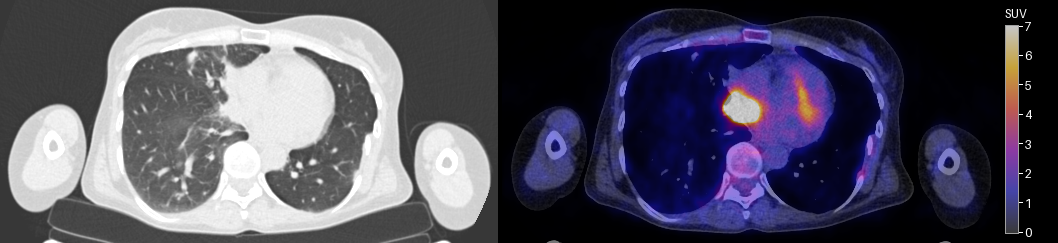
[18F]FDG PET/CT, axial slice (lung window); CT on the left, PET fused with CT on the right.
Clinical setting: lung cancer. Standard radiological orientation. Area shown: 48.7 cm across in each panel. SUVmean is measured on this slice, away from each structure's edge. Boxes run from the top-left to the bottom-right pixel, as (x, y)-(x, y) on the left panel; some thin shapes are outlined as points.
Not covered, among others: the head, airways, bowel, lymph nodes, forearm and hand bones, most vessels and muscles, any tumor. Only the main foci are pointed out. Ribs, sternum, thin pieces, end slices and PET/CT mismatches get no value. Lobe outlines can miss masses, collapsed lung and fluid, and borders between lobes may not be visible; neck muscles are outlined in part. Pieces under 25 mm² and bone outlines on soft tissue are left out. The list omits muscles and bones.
Thoracic level.
Structures:
Left lower lobe: (265, 140)-(363, 212); SUVmean about 0.5
Right lower lobe: (122, 77)-(247, 213); SUVmean about 0.7 outside the focus
Right middle lobe: (128, 43)-(269, 104); SUVmean about 0.8
Left upper lobe: (294, 48)-(377, 144); SUVmean about 0.4
Myocardium: (296, 92)-(327, 138); SUVmean about 2.9
Left atrium: (254, 114)-(300, 141); SUVmean about 2.0
Right atrium: (228, 65)-(267, 118); SUVmean about 3.9
Left ventricle: (281, 97)-(306, 127); SUVmean about 2.9
Right ventricle: (281, 62)-(324, 95); SUVmean about 2.1
Aorta: (262, 145)-(286, 168); SUVmean about 1.6
A focus of increased uptake lies at the edge of the right lower lobe, at (219, 98)-(235, 124); peak over SUV 7, where the scale ends.